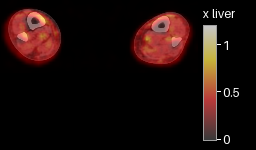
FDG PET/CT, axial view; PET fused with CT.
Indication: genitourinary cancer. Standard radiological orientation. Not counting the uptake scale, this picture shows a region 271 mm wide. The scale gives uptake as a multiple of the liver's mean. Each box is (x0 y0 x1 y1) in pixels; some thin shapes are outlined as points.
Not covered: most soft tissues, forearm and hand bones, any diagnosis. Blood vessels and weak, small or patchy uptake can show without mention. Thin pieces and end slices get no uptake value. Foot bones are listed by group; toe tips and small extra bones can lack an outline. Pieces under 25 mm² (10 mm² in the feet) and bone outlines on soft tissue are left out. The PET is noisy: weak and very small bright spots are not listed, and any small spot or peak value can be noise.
The slice passes through the lower legs.
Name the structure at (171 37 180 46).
Left fibula.
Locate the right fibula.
At (18 32 27 40).
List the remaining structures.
Left tibia: (152 16 169 32); mean uptake 0.2 times the liver's
Right tibia: (27 12 44 29); mean uptake 0.2 times the liver's